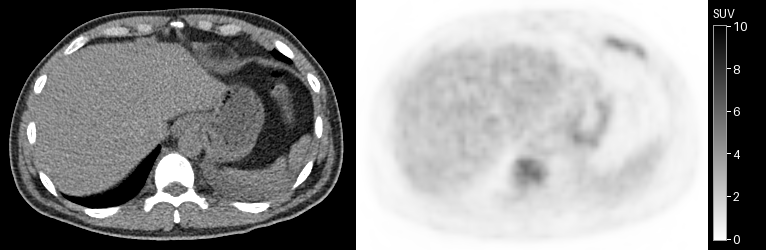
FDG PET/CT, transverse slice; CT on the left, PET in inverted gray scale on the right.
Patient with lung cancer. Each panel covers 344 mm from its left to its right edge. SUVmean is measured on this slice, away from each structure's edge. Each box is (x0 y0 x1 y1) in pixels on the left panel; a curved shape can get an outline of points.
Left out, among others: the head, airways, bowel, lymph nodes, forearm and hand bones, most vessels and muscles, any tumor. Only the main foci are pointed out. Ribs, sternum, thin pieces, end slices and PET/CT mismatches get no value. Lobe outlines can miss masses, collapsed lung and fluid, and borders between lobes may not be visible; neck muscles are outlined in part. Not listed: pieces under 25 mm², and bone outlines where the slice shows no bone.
Level of the lung bases and upper abdomen.
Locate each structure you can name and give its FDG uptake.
| Structure | Location | Uptake |
|---|---|---|
| liver | (36 43 225 196) | SUVmean about 2.3 |
| right lower lobe | outline 156,149 157,155 145,181 131,198 106,207 87,207 72,201 105,196 114,191 | - |
| left upper lobe | (273 51 286 59) | - |
| spleen | outline 303,135 309,137 305,156 289,172 288,179 277,187 247,190 230,184 224,176 226,168 242,171 268,168 279,157 288,156 290,146 | SUVmean about 1.9 |
| stomach | (201 83 265 161) | SUVmean about 2.2; within 1 cm of its outline or inside it: peak SUV 4.5 in this picture |
| aorta | (178 129 203 155) | SUVmean about 1.8 |
| inferior vena cava | (147 132 160 144) | - |
| left deep back muscles | (181 203 234 225) | SUVmean about 0.7 |
| right deep back muscles | (119 203 172 227) | SUVmean about 0.9 |
| vertebrae (parts of two levels) | (144 154 207 210) and (174 211 179 221) | SUVmean about 4.3 |
| right ribs | (65 37 81 53) and (35 75 46 91) and (27 122 34 141) and (39 172 55 195) and (85 208 115 216) | - |
| left ribs | (275 42 291 56) and (307 74 318 90) and (316 117 322 136) and (295 162 311 185) and (233 203 268 211) | - |
There is a focus of increased uptake in the lower chest or upper abdomen, left of the midline (peak SUV 4.4 in this picture), at (256 41 272 49).